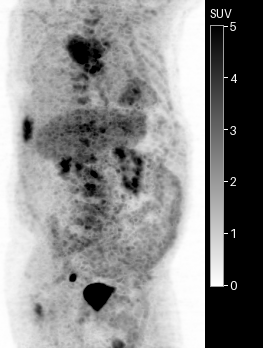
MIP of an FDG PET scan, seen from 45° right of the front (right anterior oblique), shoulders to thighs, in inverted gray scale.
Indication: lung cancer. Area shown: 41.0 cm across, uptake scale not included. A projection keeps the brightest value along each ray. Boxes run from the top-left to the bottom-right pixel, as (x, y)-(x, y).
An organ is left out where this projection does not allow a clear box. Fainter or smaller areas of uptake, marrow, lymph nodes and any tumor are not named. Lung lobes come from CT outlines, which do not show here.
| Structure | Location | Uptake |
|---|---|---|
| liver | (32, 107)-(150, 176) | projected value about SUV 3.0 |
| left kidney | (109, 137)-(152, 198) | peak above SUV 5, the top of the scale |
| right kidney | (49, 154)-(109, 200) | peak above SUV 5, the top of the scale |
| urinary bladder | (81, 281)-(119, 312) | peak above SUV 5, the top of the scale |
An area of increased uptake lies in the chest, right of the midline, covering (64, 35)-(106, 81); peak above SUV 5, the top of the scale. Focal uptake over the spine, at (86, 187)-(97, 197): peak above SUV 5, the top of the scale. There is a focus of increased uptake over the spine (peak above SUV 5, the top of the scale), at (74, 126)-(88, 132). A focus of increased uptake lies over the spine, at (89, 156)-(96, 162); peak above SUV 5, the top of the scale. There is a focus of increased uptake over the spine (peak SUV 4.9 in this picture), at (78, 137)-(90, 147).
Further increased uptake at (68, 272)-(77, 282) (peak above SUV 5, the top of the scale) lies outside the named organs, though on this projection it may overlap them. There is also increased uptake at (22, 119)-(32, 141) on this projection (peak above SUV 5, the top of the scale).